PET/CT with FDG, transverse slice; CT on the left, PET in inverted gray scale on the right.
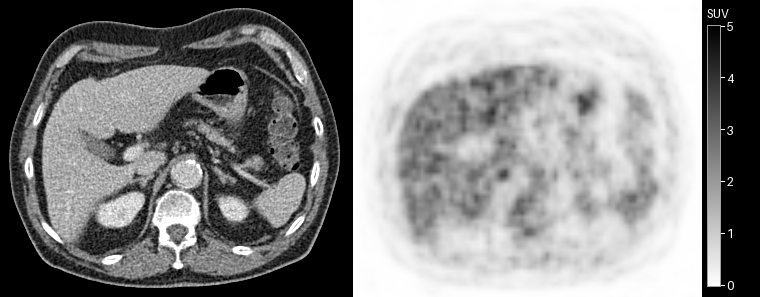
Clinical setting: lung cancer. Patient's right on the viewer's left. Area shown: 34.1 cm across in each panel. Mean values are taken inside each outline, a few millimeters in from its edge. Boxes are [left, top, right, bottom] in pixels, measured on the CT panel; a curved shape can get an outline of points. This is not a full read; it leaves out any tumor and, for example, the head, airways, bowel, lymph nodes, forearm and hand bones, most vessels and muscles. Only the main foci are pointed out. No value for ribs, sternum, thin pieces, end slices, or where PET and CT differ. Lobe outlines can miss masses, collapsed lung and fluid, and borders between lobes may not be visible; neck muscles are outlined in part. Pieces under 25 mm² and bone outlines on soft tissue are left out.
Abdomen.
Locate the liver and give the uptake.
At [42, 66, 209, 240]; mean SUV 2.4.
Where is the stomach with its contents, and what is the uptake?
At [191, 67, 247, 123]; mean SUV 1.2.
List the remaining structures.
Right kidney: [96, 192, 144, 226]; mean SUV 2.2
Spleen: [256, 173, 306, 226]; mean SUV 2.1
Left kidney: [216, 195, 249, 220]; mean SUV 1.9
Right ribs: [34, 102, 43, 123] and [25, 158, 32, 175] and [42, 221, 59, 242] and [102, 255, 120, 263]
Aorta: [171, 159, 201, 188]; mean SUV 1.9
Gallbladder: [82, 133, 112, 158]
Pancreas: outline 188,119 200,119 214,129 220,129 232,144 233,151 210,140 195,126 184,126 and [247, 155, 263, 169]
Right adrenal: [131, 175, 153, 186]
Vertebrae (parts of two levels): [153, 190, 200, 242] and [162, 239, 192, 268]; mean SUV 2.4
IVC: [136, 158, 160, 174]; mean SUV 2.0
Left ribs: [296, 72, 306, 81] and [314, 116, 321, 134] and [311, 161, 318, 185] and [287, 215, 304, 234] and [232, 247, 252, 254]
Left paraspinal muscles: [185, 244, 247, 271]; mean SUV 0.9
Right paraspinal muscles: [114, 246, 170, 274]; mean SUV 0.8
Portal or splenic vein: [124, 144, 143, 160] and [231, 162, 261, 183]
Left adrenal: [213, 166, 233, 181]